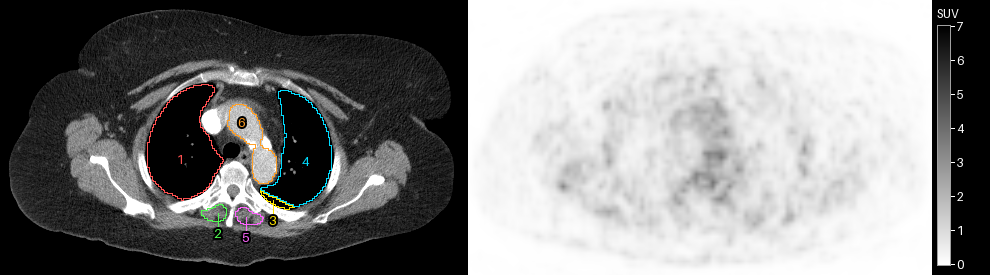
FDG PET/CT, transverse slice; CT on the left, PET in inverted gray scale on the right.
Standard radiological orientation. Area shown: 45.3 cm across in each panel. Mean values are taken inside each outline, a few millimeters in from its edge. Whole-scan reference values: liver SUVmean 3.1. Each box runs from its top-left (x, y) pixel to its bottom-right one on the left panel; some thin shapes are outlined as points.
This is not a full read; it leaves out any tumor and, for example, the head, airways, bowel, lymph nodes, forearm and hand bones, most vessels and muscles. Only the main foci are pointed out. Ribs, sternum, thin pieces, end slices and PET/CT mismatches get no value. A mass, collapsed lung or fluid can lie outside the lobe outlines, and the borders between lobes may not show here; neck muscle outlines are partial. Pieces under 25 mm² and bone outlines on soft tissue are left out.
The slice passes through the chest.
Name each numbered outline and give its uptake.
1: upper lobe of the right lung, mean SUV 0.7, well below the liver
2: right paraspinal muscles, mean SUV 1.1
3: lower lobe of the left lung
4: upper lobe of the left lung, mean SUV 0.7, well below the liver
5: left paraspinal muscles, mean SUV 0.8
6: aorta, mean SUV 1.9, below the liver
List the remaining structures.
Left scapula: outline (372, 175) (381, 176) (383, 181) (366, 187) (355, 200) (333, 210) (325, 221) (315, 220) (318, 215) (353, 199)
Right scapula: outline (93, 155) (103, 156) (107, 160) (112, 179) (129, 196) (149, 204) (154, 214) (124, 211) (123, 195) (110, 180) (106, 170) (91, 161); mean SUV 1.3
Sternum: (231, 71) to (256, 85)
Vertebrae (parts of two levels): outline (230, 164) (245, 168) (243, 190) (256, 201) (257, 212) (243, 201) (233, 203) (241, 190) (234, 183) (225, 188) (231, 203) (218, 201) (211, 207) (204, 207) (221, 189) (221, 170) and (226, 210) to (232, 226)
Right ribs: (167, 79) to (196, 99) and (140, 154) to (151, 187) and outline (217, 176) (217, 189) (202, 205) (180, 212) (170, 209) (170, 205) (189, 201) (201, 195) (212, 185)
Left ribs: (286, 82) to (309, 98) and (326, 153) to (339, 193) and outline (249, 180) (254, 189) (274, 207) (292, 213) (303, 213) (302, 215) (292, 220) (284, 220) (262, 209) (248, 191)